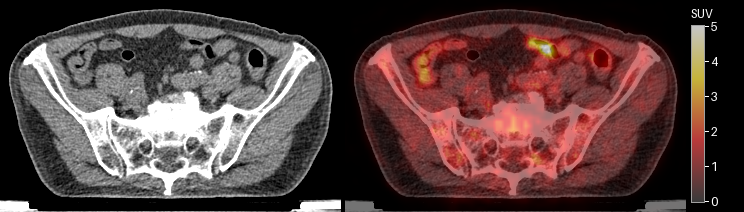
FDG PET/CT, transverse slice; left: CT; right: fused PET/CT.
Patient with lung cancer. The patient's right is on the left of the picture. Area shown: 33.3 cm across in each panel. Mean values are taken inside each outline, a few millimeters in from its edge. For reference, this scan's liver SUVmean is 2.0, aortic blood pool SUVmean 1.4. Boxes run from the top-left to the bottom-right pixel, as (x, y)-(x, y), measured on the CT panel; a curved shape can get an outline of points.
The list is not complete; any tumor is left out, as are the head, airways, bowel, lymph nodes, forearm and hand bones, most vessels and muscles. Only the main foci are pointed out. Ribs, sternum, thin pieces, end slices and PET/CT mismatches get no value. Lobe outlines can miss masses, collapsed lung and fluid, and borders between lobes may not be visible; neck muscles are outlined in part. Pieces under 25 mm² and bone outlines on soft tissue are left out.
Pelvis.
Left iliac artery: (176, 73)-(204, 83) and (230, 54)-(237, 61). The right iliac artery is at (119, 73)-(143, 98). Left iliac vein at (202, 85)-(218, 100). The right iliac vein is at (125, 93)-(138, 107). Left paraspinal muscles: (178, 176)-(200, 189). The right paraspinal muscles are at (133, 174)-(161, 190), mean SUV 1.1. Left gluteus maximus, outline (285, 139) (289, 139) (291, 144) (271, 173) (248, 183) (219, 184) (219, 179) (227, 174) (266, 158), mean SUV 0.8. Right gluteus maximus, outline (56, 144) (82, 164) (114, 181) (90, 184) (76, 177), mean SUV 0.6. Left gluteus medius outline (309, 76) (314, 76) (318, 82) (318, 93) (311, 107) (263, 153) (245, 158) (242, 150) (256, 128) (289, 102): mean SUV 0.9. Right gluteus medius, outline (28, 81) (37, 82) (58, 109) (83, 131) (91, 145) (91, 153) (86, 158) (73, 155) (28, 100) (24, 90), mean SUV 0.9. The left gluteus minimus is at (276, 76)-(301, 106). Left iliopsoas muscle, (212, 54)-(288, 106), mean SUV 0.8. Right iliopsoas muscle, (56, 65)-(126, 109), mean SUV 0.9. Left iliac bone, outline (295, 44) (303, 45) (314, 60) (298, 71) (280, 100) (255, 122) (237, 158) (226, 169) (219, 169) (221, 153) (218, 150) (230, 116) (228, 107) (252, 110) (261, 104) (275, 87), mean SUV 1.5. The right iliac bone is at outline (42, 44) (70, 100) (85, 113) (106, 108) (104, 124) (112, 146) (118, 151) (118, 175) (108, 172) (99, 163) (81, 122) (59, 103) (39, 71) (32, 64) (25, 63) (31, 51), mean SUV 1.6. The sacrum is at (107, 99)-(229, 192), mean SUV 1.4.
There is also increased uptake at (195, 44)-(206, 53) (peak above the display maximum of SUV 5), outside the named organs.